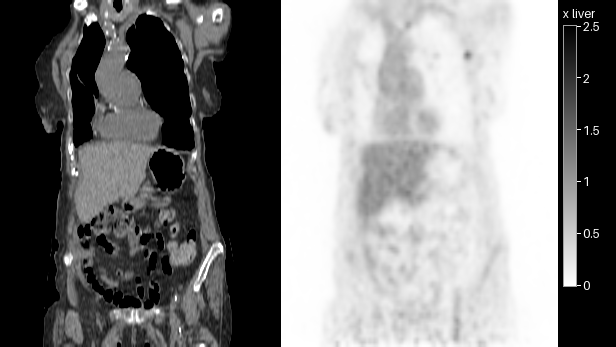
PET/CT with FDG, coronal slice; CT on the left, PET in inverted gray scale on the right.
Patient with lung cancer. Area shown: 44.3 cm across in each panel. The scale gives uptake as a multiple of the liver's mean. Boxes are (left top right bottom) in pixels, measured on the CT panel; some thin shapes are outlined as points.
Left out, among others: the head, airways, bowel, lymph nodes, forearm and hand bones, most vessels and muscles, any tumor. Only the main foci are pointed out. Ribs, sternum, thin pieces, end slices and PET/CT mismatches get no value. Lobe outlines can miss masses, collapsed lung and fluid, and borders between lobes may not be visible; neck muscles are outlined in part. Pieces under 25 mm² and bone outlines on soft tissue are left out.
The plane lies in the front part of the trunk.
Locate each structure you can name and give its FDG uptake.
Liver, (75 141 156 221), here 1.0 times the whole liver's mean. Left lower lobe, (162 88 193 149), mean uptake 0.1 times the liver's. Right middle lobe, (73 103 94 143), mean uptake 0.2 times the liver's. The left upper lobe is at (127 16 187 118), mean uptake 0.1 times the liver's. Right upper lobe (70 22 104 108): mean uptake 0.2 times the liver's. Stomach, (148 147 184 190), mean uptake 0.2 times the liver's. The left thyroid lobe is at (117 3 130 21). Right thyroid lobe at (111 6 116 21). Myocardium (127 106 162 140): mean uptake 0.5 times the liver's. The right atrium is at (93 103 104 130). Left ventricle (134 113 157 137): mean uptake 0.7 times the liver's. Right ventricle, (100 94 139 140), mean uptake 0.7 times the liver's. Aorta (95 44 126 105): mean uptake 0.8 times the liver's. Left external iliac or femoral artery at (174 294 179 302). Left femoral vein at (170 297 175 318). Pulmonary artery, (119 72 140 99), mean uptake 0.7 times the liver's. The left gluteus medius is at (213 266 220 296). Left gluteus minimus, (205 263 217 299), mean uptake 0.3 times the liver's. Left iliopsoas (182 266 200 324): mean uptake 0.4 times the liver's. The left ilium is at outline 213,244 220,244 222,252 218,252 214,256 212,262 209,263 200,287 198,290 194,290 195,281 199,277 199,272, mean uptake 0.5 times the liver's. Left pubic body: (135 313 144 324). The left superior pubic ramus is at (152 309 158 315). Right pubic body at (123 313 133 321). The right ilium is at (64 253 72 265). Left clavicle: (167 0 177 2). Right clavicle: (74 0 85 8). Left humerus: (213 9 222 21). The left scapula is at (198 16 201 21). The right ribs are at (86 16 95 24) and (79 34 82 43) and (67 91 71 99) and (69 113 72 121) and (69 141 72 146). Left ribs at (147 13 155 15) and (164 22 169 30) and (177 41 181 49) and (182 53 187 62) and (185 69 189 80) and (190 119 195 130).